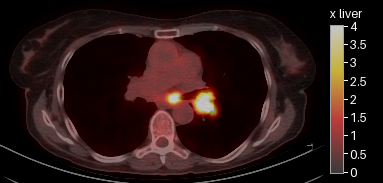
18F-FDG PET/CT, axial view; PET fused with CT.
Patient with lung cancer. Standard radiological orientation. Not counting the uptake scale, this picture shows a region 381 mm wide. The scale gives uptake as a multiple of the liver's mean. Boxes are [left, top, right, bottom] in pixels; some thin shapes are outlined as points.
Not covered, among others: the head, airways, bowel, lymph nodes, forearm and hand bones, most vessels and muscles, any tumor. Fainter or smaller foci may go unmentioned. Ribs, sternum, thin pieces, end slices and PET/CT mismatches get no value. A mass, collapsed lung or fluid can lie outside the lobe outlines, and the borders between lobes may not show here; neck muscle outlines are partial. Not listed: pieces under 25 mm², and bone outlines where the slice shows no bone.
The slice passes through the chest.
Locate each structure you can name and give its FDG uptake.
Left lower lobe [178, 107, 253, 157]: mean uptake 0.2 times the liver's. Right lower lobe, [65, 86, 150, 156], mean uptake 0.2 times the liver's. The right middle lobe is at [71, 63, 129, 96]. Left upper lobe, [175, 31, 266, 125], mean uptake 0.2 times the liver's. The right upper lobe is at [65, 34, 152, 89], mean uptake 0.2 times the liver's. Aorta [148, 42, 177, 69] and [172, 102, 193, 124]: mean uptake 0.7 times the liver's. Pulmonary artery outline 185,54 194,56 197,61 197,72 193,78 178,80 153,94 135,93 140,85 171,70 and [203, 102, 211, 110]: mean uptake 0.7 times the liver's. Left deep back muscles at [166, 154, 189, 167]. Right deep back muscles at [134, 153, 159, 166]. The left scapula is at [254, 117, 279, 144]. Right scapula: [43, 111, 72, 143]. Sternum: [155, 29, 180, 38]. Vertebrae (parts of two levels) outline 159,111 167,113 171,118 172,142 187,157 183,158 171,151 163,154 152,151 137,157 138,151 152,142 150,124 152,117 and [160, 155, 164, 162]: mean uptake 0.9 times the liver's. Right ribs at [61, 52, 72, 68] and [57, 85, 62, 104] and [65, 118, 78, 139] and [94, 154, 125, 161]. Left ribs: [250, 41, 262, 54] and [265, 70, 270, 86] and [261, 101, 268, 121] and outline 245,141 247,141 245,147 233,158 224,162 210,162 207,160 224,157.
Focal uptake in the chest, near the midline, next to the aorta, at [163, 91, 183, 105]: peak above 4 times the liver's mean, the top of the scale. There is a focus of increased uptake in the left lung field, in or next to the left lower lobe (peak above 4 times the liver's mean, the top of the scale), at [191, 88, 217, 116].